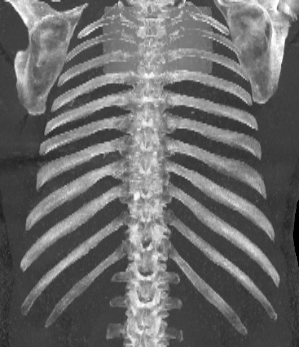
CT, coronal projection of the back half of the rib cage (maximum intensity).
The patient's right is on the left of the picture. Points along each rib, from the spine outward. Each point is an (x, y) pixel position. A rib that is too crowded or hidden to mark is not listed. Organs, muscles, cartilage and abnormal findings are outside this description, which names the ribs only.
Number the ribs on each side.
Left rib 1: (181, 8)
Right rib 2: (101, 25) (81, 34)
Left rib 2: (180, 18) (222, 28)
Right rib 3: (122, 35) (101, 38) (80, 47)
Left rib 3: (180, 32) (201, 32) (222, 39)
Right rib 4: (121, 55) (100, 61) (79, 68)
Left rib 4: (180, 52) (200, 53) (221, 58)
Right rib 5: (120, 78) (99, 81) (77, 91)
Left rib 5: (178, 75) (199, 77) (220, 83)
Right rib 6: (119, 99) (98, 104) (77, 112)
Left rib 6: (177, 100) (198, 103) (219, 109)
Right rib 7: (118, 123) (97, 126) (76, 133)
Left rib 7: (177, 122) (197, 126) (218, 134)
Right rib 8: (118, 144) (96, 150) (75, 159)
Left rib 8: (176, 146) (196, 152) (217, 162)
Right rib 9: (116, 169) (96, 175) (75, 188)
Left rib 9: (175, 168) (196, 179) (217, 193)
Right rib 10: (117, 192) (96, 205) (76, 220)
Left rib 10: (175, 192) (196, 209) (217, 225)
Right rib 11: (117, 223) (97, 238) (76, 253)
Left rib 11: (176, 223) (197, 241) (217, 257)
Right rib 12: (117, 254) (96, 272) (75, 290)
Left rib 12: (176, 257) (196, 280) (217, 300)